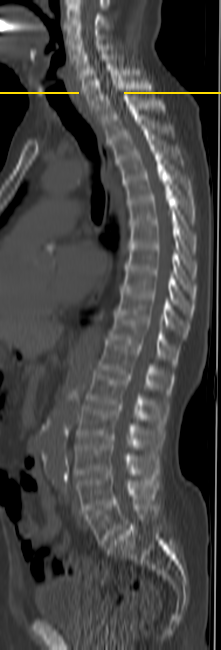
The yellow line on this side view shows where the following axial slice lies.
The line runs through the body of C7.
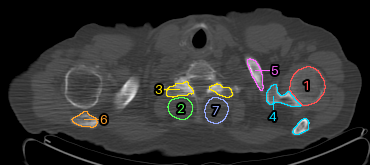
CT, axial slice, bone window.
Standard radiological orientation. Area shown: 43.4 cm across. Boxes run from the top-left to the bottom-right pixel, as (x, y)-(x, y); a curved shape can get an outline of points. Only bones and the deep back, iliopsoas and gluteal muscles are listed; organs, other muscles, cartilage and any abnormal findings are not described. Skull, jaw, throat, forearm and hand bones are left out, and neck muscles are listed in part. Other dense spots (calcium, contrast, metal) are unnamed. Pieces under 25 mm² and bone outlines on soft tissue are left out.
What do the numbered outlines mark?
1: left humerus
2: right deep back muscles
3: T1 vertebra
4: left scapula
5: left clavicle
6: right scapula
7: left deep back muscles
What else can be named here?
C7 vertebra: (171, 62)-(215, 82) and (192, 93)-(198, 100)
Left 1st rib: (233, 87)-(239, 91)
Right clavicle: (111, 78)-(137, 108)
Right humerus: (64, 65)-(102, 109)